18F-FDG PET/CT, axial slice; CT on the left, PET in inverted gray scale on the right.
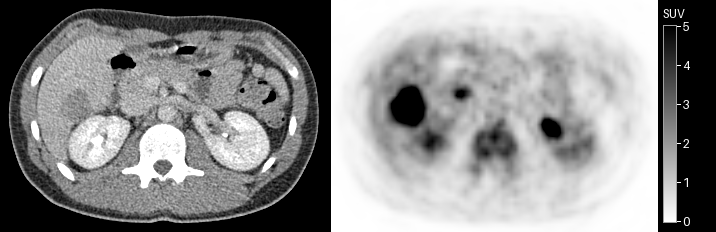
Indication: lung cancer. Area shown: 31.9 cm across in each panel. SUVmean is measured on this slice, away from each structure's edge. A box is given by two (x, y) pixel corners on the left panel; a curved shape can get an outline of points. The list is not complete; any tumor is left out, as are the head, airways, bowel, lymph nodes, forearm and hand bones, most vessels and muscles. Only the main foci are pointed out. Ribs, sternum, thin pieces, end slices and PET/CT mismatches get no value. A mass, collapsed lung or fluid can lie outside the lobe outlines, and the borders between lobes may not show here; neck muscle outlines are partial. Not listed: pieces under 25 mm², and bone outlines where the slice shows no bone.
Abdomen.
[{"structure": "left kidney", "location": "(195, 111)-(269, 170)", "uptake": "SUVmean 2.4"}, {"structure": "right kidney", "location": "(69, 115)-(129, 168)", "uptake": "SUVmean 2.6"}, {"structure": "liver", "location": "(36, 37)-(125, 160)", "uptake": "SUVmean 2.0"}, {"structure": "pancreas", "location": "(127, 60)-(189, 90)", "uptake": "SUVmean 1.5"}, {"structure": "spleen", "location": "(269, 71)-(286, 94)"}, {"structure": "stomach", "location": "(144, 43)-(231, 67)", "uptake": "SUVmean 1.4"}, {"structure": "aorta", "location": "(158, 104)-(175, 120)", "uptake": "SUVmean 1.7"}, {"structure": "inferior vena cava", "location": "(121, 91)-(152, 114)", "uptake": "SUVmean 1.6 outside the focus"}, {"structure": "portal and splenic vein", "location": "(144, 75)-(160, 90) and (172, 81)-(186, 93)"}, {"structure": "left deep back muscles", "location": "(167, 175)-(243, 211)", "uptake": "SUVmean 0.8"}, {"structure": "right deep back muscles", "location": "(79, 177)-(159, 211)", "uptake": "SUVmean 0.6"}, {"structure": "left psoas", "location": "(187, 131)-(209, 165)", "uptake": "SUVmean 0.9"}, {"structure": "right psoas", "location": "(120, 135)-(135, 162)", "uptake": "SUVmean 0.7"}, {"structure": "vertebra", "location": "(123, 124)-(203, 187)", "uptake": "SUVmean 3.4"}, {"structure": "right ribs", "location": "(32, 66)-(42, 83) and (32, 121)-(37, 137) and (58, 163)-(72, 179)"}, {"structure": "left ribs", "location": "(290, 68)-(296, 76) and (290, 117)-(296, 133) and (264, 157)-(274, 170)"}]
On PET there is increased uptake at (210, 118)-(230, 138), in or next to the left kidney (peak above SUV 5, the top of the scale). Increased uptake in or close to the right kidney lies at (94, 132)-(107, 148); peak SUV 4.9 in this picture.
There is a focus of increased uptake at the edge of the inferior vena cava (peak above SUV 5, the top of the scale), at (124, 89)-(136, 98).
Further areas of uptake in the abdomen or pelvis: (59, 85)-(94, 126); peak above SUV 5, the top of the scale.